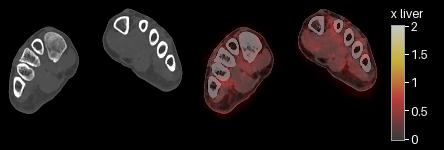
FDG PET/CT, axial view (bone window); CT on the left, PET fused with CT on the right.
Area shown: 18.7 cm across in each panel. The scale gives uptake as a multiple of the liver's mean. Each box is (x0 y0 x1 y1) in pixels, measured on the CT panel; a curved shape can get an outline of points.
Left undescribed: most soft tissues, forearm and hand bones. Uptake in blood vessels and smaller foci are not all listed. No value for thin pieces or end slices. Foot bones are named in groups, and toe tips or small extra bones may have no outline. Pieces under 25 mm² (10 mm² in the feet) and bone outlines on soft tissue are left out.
The slice passes through the ankles or feet.
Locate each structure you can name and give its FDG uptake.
| Structure | Location | Uptake |
|---|---|---|
| left metatarsals | outline 142,18 167,41 168,49 176,61 174,71 169,71 165,60 157,56 155,47 149,42 148,32 138,28 138,21 and (114 15 130 34) | about 0.2 x liver |
| right metatarsals | (13 30 67 99) | about 0.1 x liver |